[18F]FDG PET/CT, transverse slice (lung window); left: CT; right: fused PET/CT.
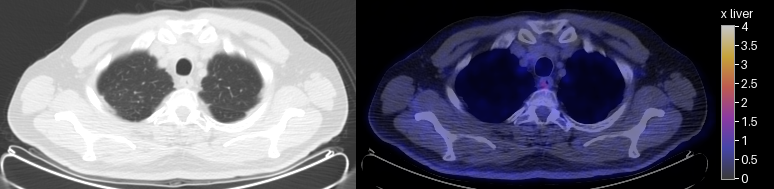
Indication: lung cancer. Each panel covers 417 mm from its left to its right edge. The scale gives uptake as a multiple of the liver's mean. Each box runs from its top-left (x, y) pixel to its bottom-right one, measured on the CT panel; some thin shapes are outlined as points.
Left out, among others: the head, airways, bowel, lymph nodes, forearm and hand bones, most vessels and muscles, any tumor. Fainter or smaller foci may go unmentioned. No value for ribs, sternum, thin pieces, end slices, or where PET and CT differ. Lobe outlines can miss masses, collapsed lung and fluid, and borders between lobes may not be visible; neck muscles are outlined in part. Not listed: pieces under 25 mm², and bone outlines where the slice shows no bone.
The slice passes through the thoracic inlet.
[{"structure": "left upper lobe", "location": "(198, 52) to (263, 123)", "uptake": "mean uptake 0.3 times the liver's"}, {"structure": "right upper lobe", "location": "(96, 50) to (174, 122)", "uptake": "mean uptake 0.3 times the liver's"}, {"structure": "left thyroid lobe", "location": "(184, 45) to (197, 60)"}, {"structure": "right thyroid lobe", "location": "(169, 45) to (183, 60)"}, {"structure": "left deep back muscles", "location": "(184, 125) to (206, 147)", "uptake": "mean uptake 0.4 times the liver's"}, {"structure": "right deep back muscles", "location": "(150, 123) to (176, 146)", "uptake": "mean uptake 0.4 times the liver's"}, {"structure": "left clavicle", "location": "(199, 26) to (219, 42)", "uptake": "mean uptake 0.3 times the liver's"}, {"structure": "right clavicle", "location": "(156, 27) to (175, 43)", "uptake": "mean uptake 0.2 times the liver's"}, {"structure": "left scapula", "location": "outline (289, 107) (299, 108) (303, 114) (293, 116) (286, 122) (278, 140) (277, 156) (269, 154) (271, 140) (265, 135) (250, 137) (246, 141) (242, 138) (224, 145) (233, 138) (274, 125)", "uptake": "mean uptake 0.3 times the liver's"}, {"structure": "right scapula", "location": "outline (65, 110) (73, 112) (91, 131) (121, 136) (135, 147) (116, 139) (111, 142) (107, 140) (109, 137) (99, 137) (92, 142) (94, 157) (83, 158) (86, 149) (83, 139) (68, 120) (58, 120) (55, 117) (59, 111)", "uptake": "mean uptake 0.5 times the liver's"}, {"structure": "sternum", "location": "(168, 21) to (184, 33) and (192, 20) to (206, 33)"}, {"structure": "vertebrae (parts of two levels)", "location": "(169, 89) to (196, 106) and (154, 107) to (176, 125) and (187, 110) to (208, 130)"}, {"structure": "right ribs", "location": "(132, 36) to (152, 48) and (95, 56) to (109, 72) and (88, 89) to (100, 109) and (147, 107) to (165, 121)"}, {"structure": "left ribs", "location": "(221, 39) to (245, 56) and (257, 62) to (272, 82) and outline (262, 106) (259, 115) (249, 125) (234, 131) (210, 126) (198, 110) (220, 124) (236, 124) (249, 118)"}]